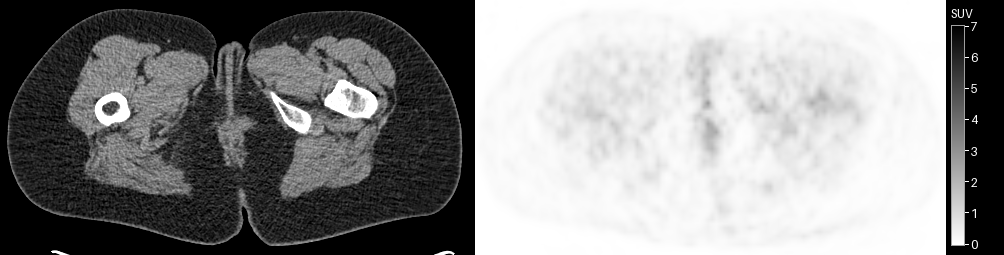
18F-FDG PET/CT, axial view; left: CT; right: PET, darker meaning more uptake.
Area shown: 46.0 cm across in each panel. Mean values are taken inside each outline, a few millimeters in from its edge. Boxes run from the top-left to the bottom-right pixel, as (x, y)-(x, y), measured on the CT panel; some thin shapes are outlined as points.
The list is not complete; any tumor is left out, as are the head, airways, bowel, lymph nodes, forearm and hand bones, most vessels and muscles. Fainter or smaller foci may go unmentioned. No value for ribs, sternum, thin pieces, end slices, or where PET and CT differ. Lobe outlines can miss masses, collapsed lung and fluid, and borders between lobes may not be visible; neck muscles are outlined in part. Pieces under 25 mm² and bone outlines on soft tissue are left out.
Pelvic level.
Outlined structures:
- Left gluteus maximus: (284, 129)-(374, 196); SUVmean 0.5
- Right gluteus maximus: (95, 138)-(183, 191); SUVmean 0.4
- Left iliopsoas: (326, 68)-(342, 82)
- Left ischium: (270, 92)-(311, 133); SUVmean 1.0
- Left femur: (325, 80)-(378, 118); SUVmean 1.4
- Right femur: (95, 92)-(130, 125); SUVmean 1.1